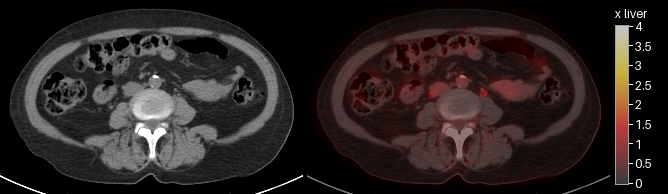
PET/CT with FDG, axial view; CT on the left, PET fused with CT on the right.
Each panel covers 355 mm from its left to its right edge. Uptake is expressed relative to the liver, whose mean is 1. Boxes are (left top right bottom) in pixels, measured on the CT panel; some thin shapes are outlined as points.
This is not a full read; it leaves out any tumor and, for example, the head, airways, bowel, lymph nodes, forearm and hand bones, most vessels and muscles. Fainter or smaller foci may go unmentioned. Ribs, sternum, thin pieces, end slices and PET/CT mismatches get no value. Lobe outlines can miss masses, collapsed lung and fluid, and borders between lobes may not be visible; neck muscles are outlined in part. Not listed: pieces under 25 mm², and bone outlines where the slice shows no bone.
Abdominal level.
| Structure | Location | Uptake |
|---|---|---|
| aorta | (148 75 161 87) | - |
| inferior vena cava | (124 81 141 94) | - |
| left deep back muscles | (159 133 201 167) | mean uptake 0.3 times the liver's |
| right deep back muscles | (103 136 146 169) | mean uptake 0.3 times the liver's |
| left psoas | (175 97 193 123) | mean uptake 0.2 times the liver's |
| right psoas | (110 103 128 127) | mean uptake 0.3 times the liver's |
| vertebrae (parts of two levels) | (134 110 139 116) and (142 115 158 118) and (134 123 142 131) and (162 123 167 127) and outline 142,128 148,130 151,134 159,128 164,130 164,133 155,142 154,156 152,158 150,157 148,140 139,134 | - |